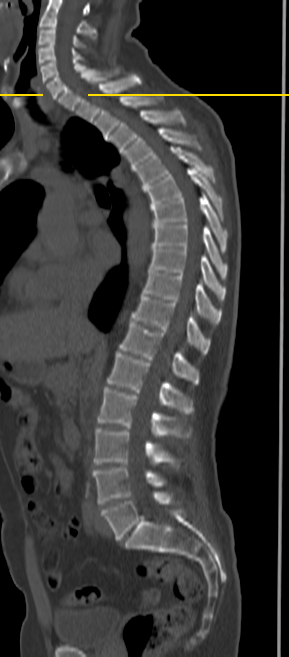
The yellow line on this side view shows where the following axial slice lies.
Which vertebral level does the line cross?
The line crosses the C7 vertebral body.
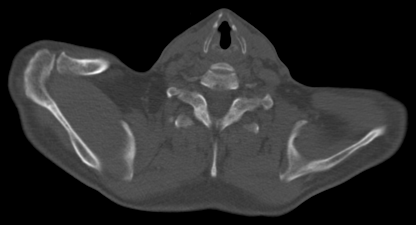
Transverse CT slice, bone window.
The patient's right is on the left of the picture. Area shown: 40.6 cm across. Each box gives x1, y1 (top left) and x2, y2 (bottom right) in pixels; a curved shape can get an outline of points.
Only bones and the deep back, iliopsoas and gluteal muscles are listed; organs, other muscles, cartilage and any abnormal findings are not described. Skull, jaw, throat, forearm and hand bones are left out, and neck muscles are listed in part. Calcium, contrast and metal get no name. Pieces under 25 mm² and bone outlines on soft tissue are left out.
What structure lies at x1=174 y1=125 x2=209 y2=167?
Right deep back muscles.
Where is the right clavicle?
At x1=56 y1=53 x2=110 y2=75.
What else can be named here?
Left scapula: outline 297,121 306,123 297,132 294,145 307,160 329,157 381,125 386,129 330,167 308,171 284,181 281,175 288,167 287,141
Left 1st rib: x1=260 y1=95 x2=272 y2=109
Right scapula: outline 44,50 55,56 55,64 47,77 47,91 79,137 105,162 106,166 101,170 82,160 65,128 26,93 26,68 35,54 and x1=116 y1=125 x2=135 y2=180
Part of T1: x1=216 y1=97 x2=261 y2=129 and x1=179 y1=91 x2=213 y2=127
Left deep back muscles: x1=223 y1=127 x2=255 y2=169
Part of T2: x1=176 y1=114 x2=192 y2=126 and x1=211 y1=145 x2=216 y2=175 and x1=246 y1=123 x2=258 y2=132
Right 1st rib: x1=166 y1=87 x2=181 y2=96
C7 vertebra: x1=185 y1=70 x2=238 y2=89 and x1=245 y1=83 x2=255 y2=87
Part of C6: x1=211 y1=62 x2=233 y2=70